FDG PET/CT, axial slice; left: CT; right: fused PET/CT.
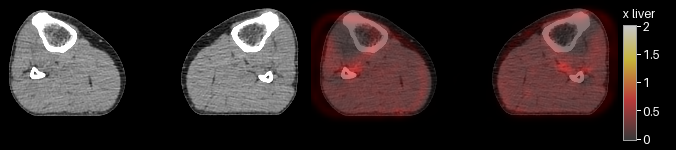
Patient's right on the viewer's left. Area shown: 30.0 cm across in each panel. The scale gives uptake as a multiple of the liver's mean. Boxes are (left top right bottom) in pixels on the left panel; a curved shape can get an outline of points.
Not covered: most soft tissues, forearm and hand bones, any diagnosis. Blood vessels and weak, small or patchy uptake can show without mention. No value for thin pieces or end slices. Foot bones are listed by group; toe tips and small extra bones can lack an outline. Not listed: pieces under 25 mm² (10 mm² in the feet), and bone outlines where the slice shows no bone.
Lower legs.
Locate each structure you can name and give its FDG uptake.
[{"structure": "left fibula", "location": "(259 71 272 82)"}, {"structure": "right fibula", "location": "(30 67 44 79)"}, {"structure": "left tibia", "location": "(231 12 278 52)", "uptake": "mean uptake 0.1 times the liver's"}, {"structure": "right tibia", "location": "(32 12 76 52)", "uptake": "mean uptake 0.2 times the liver's"}]